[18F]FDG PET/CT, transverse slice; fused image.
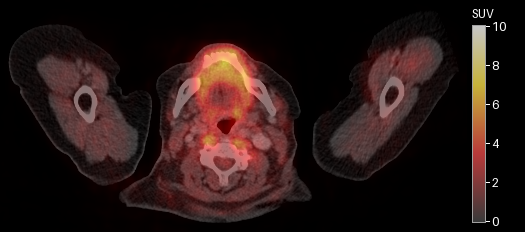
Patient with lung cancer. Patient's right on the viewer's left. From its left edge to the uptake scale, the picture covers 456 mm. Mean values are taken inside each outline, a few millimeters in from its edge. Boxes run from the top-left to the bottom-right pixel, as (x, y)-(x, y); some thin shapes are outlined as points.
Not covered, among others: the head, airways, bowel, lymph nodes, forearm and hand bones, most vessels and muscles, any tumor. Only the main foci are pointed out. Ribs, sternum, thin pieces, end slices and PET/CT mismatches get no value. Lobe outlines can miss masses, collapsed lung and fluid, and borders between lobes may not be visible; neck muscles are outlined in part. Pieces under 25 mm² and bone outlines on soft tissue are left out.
Level of the middle cervical spine.
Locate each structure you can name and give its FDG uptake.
[{"structure": "left humerus", "location": "(379, 76)-(404, 117)", "uptake": "SUVmean 0.8"}, {"structure": "right humerus", "location": "(74, 85)-(96, 122)", "uptake": "SUVmean 0.6"}, {"structure": "cervical vertebra", "location": "(201, 144)-(249, 185)"}]
Increased uptake at the level of the middle of the neck, over 4 cm in front of the spine, near the midline covers (194, 45)-(253, 147) (peak SUV 7.2 in this picture). There is a focus of increased uptake at the level of the middle of the neck, left of the midline, next to the spine (peak SUV 5.5 in this picture), at (230, 135)-(255, 160). At the edge of a vertebra, degenerative change or muscle can take up FDG; infection, inflammation or a tumor can look the same.